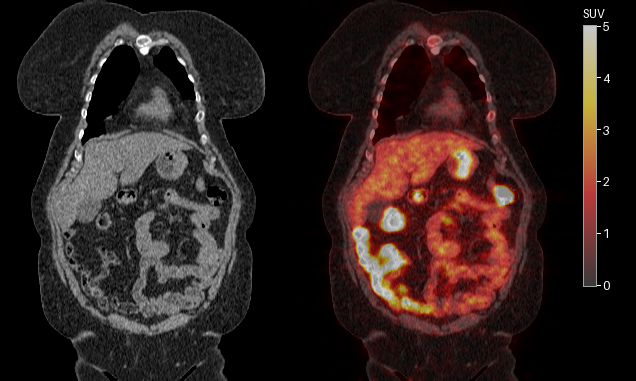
PET/CT with FDG, coronal reformat; left: CT; right: fused PET/CT.
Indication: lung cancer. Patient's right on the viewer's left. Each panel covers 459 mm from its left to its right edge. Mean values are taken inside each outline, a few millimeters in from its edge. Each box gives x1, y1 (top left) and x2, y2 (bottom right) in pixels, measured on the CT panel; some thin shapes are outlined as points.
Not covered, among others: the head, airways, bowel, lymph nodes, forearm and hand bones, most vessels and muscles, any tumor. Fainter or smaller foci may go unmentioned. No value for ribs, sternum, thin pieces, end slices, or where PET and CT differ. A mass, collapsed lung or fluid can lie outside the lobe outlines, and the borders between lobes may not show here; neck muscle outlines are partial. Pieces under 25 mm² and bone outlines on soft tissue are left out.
The plane lies in the front part of the trunk.
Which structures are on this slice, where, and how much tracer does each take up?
| Structure | Location | Uptake |
|---|---|---|
| gallbladder | x1=76 y1=199 x2=101 y2=222 | SUVmean about 0.6 |
| liver | outline 138,131 157,131 181,143 185,143 188,147 186,149 165,149 160,151 146,165 138,179 127,185 122,185 119,181 125,167 122,164 118,164 113,171 117,180 113,194 101,200 98,198 81,200 75,206 75,219 66,230 62,230 56,217 54,201 60,190 69,186 79,174 84,162 85,143 89,139 102,141 111,137 122,137 130,133 137,133 | SUVmean about 2.1 |
| right middle lobe | x1=82 y1=94 x2=125 y2=140 | SUVmean about 0.3 |
| left upper lobe | x1=154 y1=47 x2=194 y2=98 | SUVmean about 0.3 |
| right upper lobe | x1=92 y1=47 x2=138 y2=98 | SUVmean about 0.3 |
| spleen | x1=196 y1=176 x2=204 y2=190 | - |
| stomach | x1=156 y1=150 x2=186 y2=179 and x1=123 y1=191 x2=134 y2=202 | SUVmean about 3.8; within 1 cm of its outline or inside it: peak over SUV 5, where the scale ends |
| right ventricle | x1=137 y1=86 x2=175 y2=121 | SUVmean about 0.9 |
| portal and splenic vein | x1=117 y1=165 x2=122 y2=170 | - |
| sternum | x1=136 y1=34 x2=150 y2=53 | - |
| right ribs | x1=100 y1=60 x2=104 y2=67 and x1=91 y1=75 x2=95 y2=82 and x1=86 y1=92 x2=90 y2=100 and x1=81 y1=109 x2=85 y2=117 and x1=79 y1=130 x2=82 y2=138 and x1=74 y1=150 x2=80 y2=159 | - |
| left ribs | x1=177 y1=58 x2=183 y2=65 and x1=189 y1=75 x2=193 y2=82 and x1=195 y1=92 x2=199 y2=100 and x1=196 y1=113 x2=202 y2=119 | - |
Further areas of uptake in the abdomen or pelvis: x1=62 y1=227 x2=113 y2=299, x1=90 y1=208 x2=112 y2=230, x1=203 y1=186 x2=221 y2=204, x1=111 y1=298 x2=126 y2=309 and x1=110 y1=287 x2=113 y2=290; highest among them: peak over SUV 5, where the scale ends.